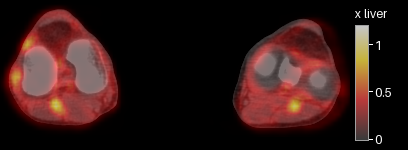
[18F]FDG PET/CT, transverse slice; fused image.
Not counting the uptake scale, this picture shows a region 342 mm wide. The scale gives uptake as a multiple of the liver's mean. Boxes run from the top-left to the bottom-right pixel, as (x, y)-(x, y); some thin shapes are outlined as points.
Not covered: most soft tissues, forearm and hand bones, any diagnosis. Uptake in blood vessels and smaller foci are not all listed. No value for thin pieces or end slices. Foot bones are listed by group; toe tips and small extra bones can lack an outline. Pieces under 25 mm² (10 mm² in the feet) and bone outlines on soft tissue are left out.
At or near the knees.
Anatomy and uptake:
Left femur: (251, 47)-(278, 79) and (306, 65)-(328, 93)
Right femur: (66, 39)-(107, 94) and (22, 45)-(57, 95); mean uptake 0.1 times the liver's
Left tibia: (277, 53)-(302, 87); mean uptake 0.1 times the liver's